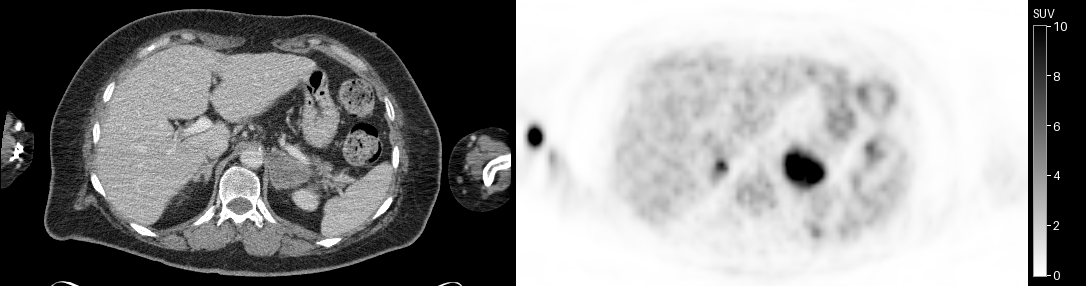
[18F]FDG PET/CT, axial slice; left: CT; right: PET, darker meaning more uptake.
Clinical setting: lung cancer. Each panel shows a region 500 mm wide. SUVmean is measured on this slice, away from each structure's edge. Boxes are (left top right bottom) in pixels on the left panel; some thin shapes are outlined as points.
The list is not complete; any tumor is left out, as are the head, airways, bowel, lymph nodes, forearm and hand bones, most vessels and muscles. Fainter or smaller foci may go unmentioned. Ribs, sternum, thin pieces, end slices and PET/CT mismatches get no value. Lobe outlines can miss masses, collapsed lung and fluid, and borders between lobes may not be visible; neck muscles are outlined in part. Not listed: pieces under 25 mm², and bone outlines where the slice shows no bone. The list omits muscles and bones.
Abdomen.
Structures:
- Right adrenal gland: (192 160 216 182); no mean, as the focus overlaps it
- Left kidney: (292 189 319 210)
- Liver: (97 45 316 224); SUVmean 2.0
- Pancreas: (315 158 345 185)
- Spleen: (321 162 391 236); SUVmean 2.2
- Stomach: (301 68 339 147); SUVmean 3.1
- Aorta: (240 146 262 167); SUVmean 1.3
- Inferior vena cava: (206 138 228 157); SUVmean 2.0
- Portal and splenic vein: (183 117 211 136) and (284 145 308 164) and (340 175 351 182)
Focal uptake at the level of the abdomen, 22 cm right of the midline, at (10 124 27 148): peak above SUV 10, the top of the scale. There is a focus of increased uptake over the right adrenal gland (peak SUV 9.0 in this picture), at (197 157 211 176).
Further areas of uptake in the abdomen or pelvis: (266 146 310 190), (349 142 363 161) and (297 229 302 235); highest among them: peak above SUV 10, the top of the scale.